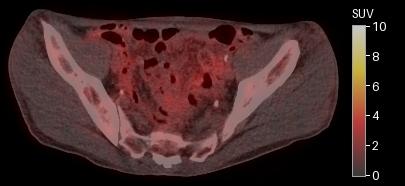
PET/CT with FDG, axial view; PET fused with CT.
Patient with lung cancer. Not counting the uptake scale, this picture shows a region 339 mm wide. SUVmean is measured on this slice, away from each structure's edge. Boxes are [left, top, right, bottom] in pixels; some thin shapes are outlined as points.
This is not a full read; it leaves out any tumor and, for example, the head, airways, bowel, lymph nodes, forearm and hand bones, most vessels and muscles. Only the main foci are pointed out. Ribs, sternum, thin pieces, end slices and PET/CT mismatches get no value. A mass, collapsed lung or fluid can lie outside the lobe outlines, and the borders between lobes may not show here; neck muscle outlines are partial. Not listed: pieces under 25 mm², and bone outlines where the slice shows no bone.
The slice passes through the pelvis.
Structures:
Left iliac artery: [225, 54, 232, 62]
Left iliac vein: [224, 63, 233, 79]
Right iliac vein: [111, 55, 120, 71]
Right deep back muscles: [141, 157, 153, 165]
Left gluteus maximus: outline 311,111 321,112 320,121 314,127 248,148 217,167 211,165 213,154 253,129 294,119; SUVmean about 0.5
Right gluteus maximus: outline 34,106 109,140 120,149 126,162 111,161 50,135 34,118; SUVmean about 0.6
Left gluteus medius: outline 319,46 324,46 329,52 332,66 332,82 323,101 303,115 255,124 253,120 265,108 308,78; SUVmean about 0.5
Right gluteus medius: outline 19,45 23,46 39,74 84,109 86,121 39,107 28,98 14,79 11,68 11,55; SUVmean about 0.6
Left gluteus minimus: outline 308,43 315,43 317,51 306,78 280,98 265,102 268,95 298,67 302,49; SUVmean about 0.7
Right gluteus minimus: outline 33,29 40,32 46,58 72,86 75,96 57,87 34,64 30,54; SUVmean about 0.7
Left iliopsoas: [233, 29, 294, 76]; SUVmean about 0.8
Right iliopsoas: [56, 25, 109, 76]; SUVmean about 0.8
Left ilium: outline 290,40 295,40 298,46 294,68 249,115 233,126 226,139 222,139 222,131 238,96 239,83 261,71; SUVmean about 1.3
Right ilium: outline 42,22 58,32 76,64 100,80 117,111 115,141 111,141 94,122 76,89 54,67 48,56; SUVmean about 1.4
Sacrum: outline 119,108 139,136 150,137 153,132 163,132 190,143 178,149 180,162 170,167 159,164 151,153 153,146 147,144 143,155 131,156 121,144 and [190, 134, 217, 161]; SUVmean about 1.4